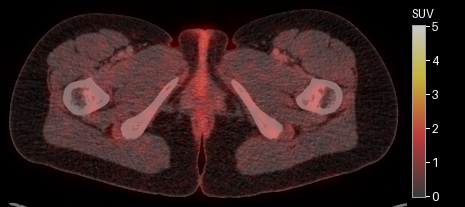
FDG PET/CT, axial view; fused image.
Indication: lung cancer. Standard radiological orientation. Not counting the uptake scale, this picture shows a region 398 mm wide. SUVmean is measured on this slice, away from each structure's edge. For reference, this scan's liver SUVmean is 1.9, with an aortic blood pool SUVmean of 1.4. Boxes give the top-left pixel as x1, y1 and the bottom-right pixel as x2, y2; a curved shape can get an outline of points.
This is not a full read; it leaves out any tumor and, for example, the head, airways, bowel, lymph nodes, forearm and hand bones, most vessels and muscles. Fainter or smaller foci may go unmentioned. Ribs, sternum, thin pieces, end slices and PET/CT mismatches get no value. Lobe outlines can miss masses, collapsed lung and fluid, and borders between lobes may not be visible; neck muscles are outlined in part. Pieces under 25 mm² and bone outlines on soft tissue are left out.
Pelvis.
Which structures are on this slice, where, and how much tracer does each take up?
The left gluteus maximus is at x1=238 y1=114 x2=354 y2=173, mean SUV 0.4. Right gluteus maximus, x1=47 y1=114 x2=168 y2=170, mean SUV 0.4. Right iliopsoas muscle: x1=99 y1=72 x2=105 y2=78. Left ischiopubic ramus and ischium outline 232,80 245,89 264,114 282,126 275,138 269,138 259,130 249,109 233,88: mean SUV 1.0. The right ischiopubic ramus and ischium are at outline 173,79 177,82 155,109 142,133 135,138 122,135 122,123 148,108, mean SUV 0.8. The left femur is at x1=297 y1=78 x2=342 y2=114, mean SUV 0.8. The right femur is at x1=63 y1=78 x2=108 y2=115, mean SUV 0.6.